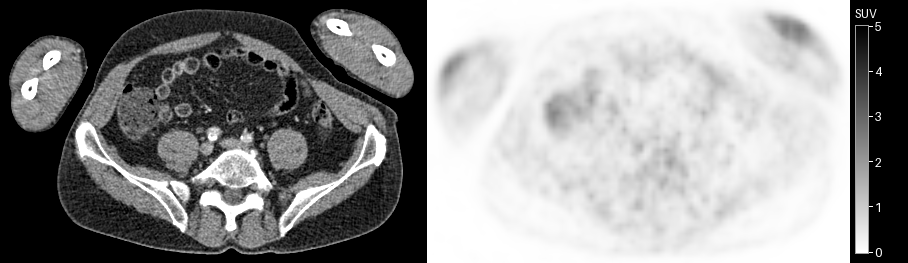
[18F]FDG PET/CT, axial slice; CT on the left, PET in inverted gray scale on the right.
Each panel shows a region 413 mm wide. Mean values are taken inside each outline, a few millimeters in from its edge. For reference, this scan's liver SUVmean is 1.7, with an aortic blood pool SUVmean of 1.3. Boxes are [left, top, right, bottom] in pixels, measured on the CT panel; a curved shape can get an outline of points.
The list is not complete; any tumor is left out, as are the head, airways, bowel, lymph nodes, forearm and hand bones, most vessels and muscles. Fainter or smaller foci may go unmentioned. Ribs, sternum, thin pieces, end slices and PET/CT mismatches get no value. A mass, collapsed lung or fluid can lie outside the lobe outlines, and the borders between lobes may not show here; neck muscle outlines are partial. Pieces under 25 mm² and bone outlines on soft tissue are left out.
Pelvic level.
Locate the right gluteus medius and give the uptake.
Outline 88,158 153,197 166,211 166,218 157,218 126,204 100,187 83,165; SUVmean about 0.4.
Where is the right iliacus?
Outline 113,154 118,155 130,165 158,169 162,172 162,176 150,177 134,173 120,164.
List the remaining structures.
Right psoas: [159, 131, 198, 167]; SUVmean about 0.5
Left iliac vein: [222, 138, 249, 150]
Left gluteus medius: outline 365,166 372,166 373,171 364,187 335,207 313,218 300,219 314,203; SUVmean about 0.4
Left psoas: [267, 129, 306, 167]; SUVmean about 0.5
Left ilium: outline 370,123 384,137 383,159 378,165 373,162 360,168 346,181 320,196 280,236 280,217 290,207 297,192 327,185 341,177 359,157; SUVmean about 0.6
Right deep back muscles: [191, 206, 224, 242]; SUVmean about 0.6
Left iliacus: [300, 172, 335, 185] and [344, 138, 361, 167]
Sacrum: [171, 182, 189, 199]
Right ilium: outline 82,122 93,126 99,144 123,168 137,177 167,182 166,187 186,212 184,231 174,224 170,212 149,191 131,182 112,165 87,154 80,156 76,131; SUVmean about 0.7
Left deep back muscles: [239, 212, 275, 245]; SUVmean about 0.5
Right common iliac vein: [199, 142, 213, 156]
Right iliac artery: [207, 126, 221, 141]
Vertebra: [197, 151, 272, 190] and outline 214,194 227,206 242,205 252,195 261,208 245,208 240,211 233,217 235,228 228,230 225,227 225,212 216,205 203,204; SUVmean about 1.1
Left common iliac artery: [240, 132, 253, 142]